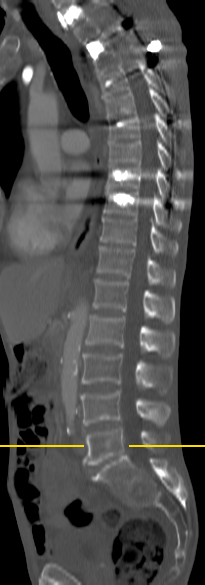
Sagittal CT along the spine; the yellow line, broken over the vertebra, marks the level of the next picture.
The line runs through the body of L5.
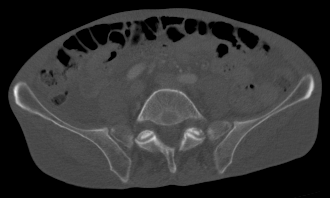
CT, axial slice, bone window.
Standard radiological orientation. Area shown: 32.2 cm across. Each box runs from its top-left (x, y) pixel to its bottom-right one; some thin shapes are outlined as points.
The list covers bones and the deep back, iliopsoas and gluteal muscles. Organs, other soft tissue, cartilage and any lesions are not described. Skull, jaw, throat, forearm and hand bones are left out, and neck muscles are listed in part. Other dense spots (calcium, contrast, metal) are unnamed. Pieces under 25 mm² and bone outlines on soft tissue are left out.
[{"structure": "L5", "location": "(137, 88) to (202, 124) and outline (152, 136) (166, 147) (173, 148) (174, 172) (169, 170) (168, 159) (164, 152) (143, 149) (139, 146) (140, 142) (148, 141) and (180, 133) to (201, 150)"}, {"structure": "left iliac bone", "location": "outline (306, 73) (313, 76) (315, 84) (310, 96) (252, 127) (236, 145) (230, 164) (219, 173) (215, 169) (214, 150) (234, 122) (256, 119) (275, 108)"}, {"structure": "right iliac bone", "location": "outline (18, 80) (24, 80) (36, 98) (68, 124) (83, 130) (107, 128) (108, 135) (130, 157) (127, 183) (112, 172) (105, 154) (96, 144) (18, 106) (12, 92)"}, {"structure": "sacrum", "location": "(111, 127) to (148, 147) and (206, 121) to (230, 140) and (194, 130) to (204, 135)"}, {"structure": "left paraspinal muscles", "location": "(180, 152) to (211, 181)"}, {"structure": "right paraspinal muscles", "location": "(133, 152) to (166, 185)"}, {"structure": "left gluteus medius", "location": "outline (299, 104) (301, 106) (293, 120) (258, 152) (247, 158) (237, 156) (237, 150) (252, 131) (271, 117)"}, {"structure": "right gluteus medius", "location": "outline (22, 114) (31, 114) (87, 142) (102, 154) (104, 166) (95, 167) (75, 160) (47, 140) (31, 141)"}, {"structure": "left psoas muscle", "location": "(200, 76) to (227, 113)"}, {"structure": "left iliacus muscle", "location": "(236, 113) to (258, 120)"}, {"structure": "right psoas muscle", "location": "(99, 84) to (128, 120)"}, {"structure": "right iliacus muscle", "location": "(52, 107) to (85, 124)"}]